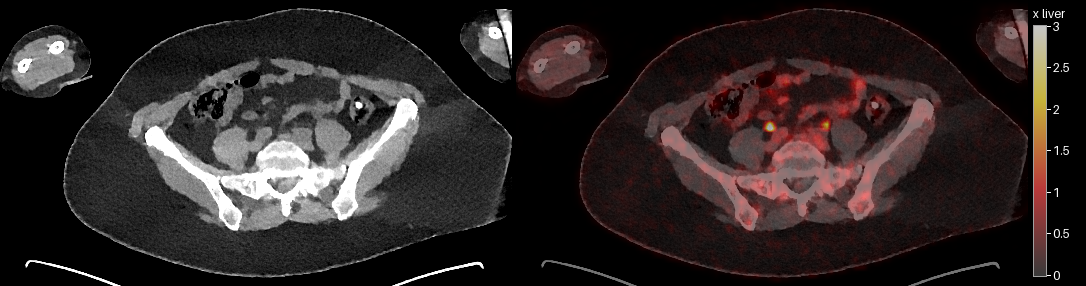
FDG PET/CT, axial slice; CT on the left, PET fused with CT on the right.
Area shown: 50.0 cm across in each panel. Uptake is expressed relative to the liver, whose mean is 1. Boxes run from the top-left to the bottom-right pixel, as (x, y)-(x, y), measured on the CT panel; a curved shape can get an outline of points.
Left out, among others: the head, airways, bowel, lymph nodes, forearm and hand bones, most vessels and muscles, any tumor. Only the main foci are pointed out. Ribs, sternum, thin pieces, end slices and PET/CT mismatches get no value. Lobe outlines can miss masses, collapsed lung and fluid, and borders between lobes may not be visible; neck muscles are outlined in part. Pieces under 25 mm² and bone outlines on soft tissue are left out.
Pelvic level.
Anatomy and uptake:
Left iliac artery: (294, 128)-(311, 136)
Right iliac artery: (257, 126)-(271, 139)
Left iliac vein: (281, 132)-(313, 150)
Right iliac vein: (249, 137)-(263, 151)
Left paraspinal muscles: (294, 199)-(330, 221); about 0.2 x liver
Right paraspinal muscles: (244, 200)-(280, 227); about 0.2 x liver
Left gluteus maximus: (365, 200)-(376, 208)
Right gluteus maximus: (203, 215)-(217, 224)
Left gluteus medius: (358, 125)-(413, 196); about 0.2 x liver
Right gluteus medius: outline (151, 151) (171, 158) (199, 180) (213, 197) (216, 208) (209, 210) (169, 184) (149, 156); about 0.1 x liver
Left psoas muscle: (314, 120)-(347, 154); about 0.2 x liver
Left iliopsoas muscle: (346, 134)-(374, 159)
Right psoas muscle: (214, 129)-(247, 167); about 0.1 x liver
Right iliacus muscle: outline (181, 149) (190, 152) (199, 158) (201, 162) (220, 169) (223, 171) (222, 173) (215, 174) (197, 167) (184, 156)
Left iliac bone: outline (402, 97) (415, 101) (417, 116) (385, 141) (361, 168) (354, 191) (357, 209) (341, 221) (332, 203) (347, 178) (348, 168) (353, 160) (360, 159) (378, 143) (390, 127); about 0.5 x liver
Right iliac bone: outline (153, 125) (162, 130) (169, 143) (189, 164) (202, 173) (217, 177) (221, 192) (240, 211) (237, 230) (230, 230) (219, 218) (218, 203) (203, 181) (162, 150) (146, 143) (144, 131); about 0.4 x liver
Sacrum: (219, 165)-(346, 213); about 0.5 x liver
Vertebra: (259, 142)-(307, 161)
There is also increased uptake at (250, 123)-(257, 130) (peak above the display maximum of 3 x liver), outside the named organs.